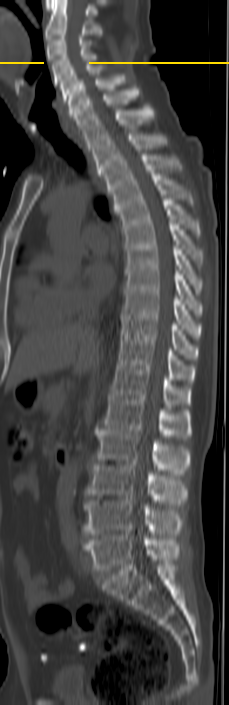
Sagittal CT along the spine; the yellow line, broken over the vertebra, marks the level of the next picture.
The slice is at C4.
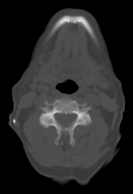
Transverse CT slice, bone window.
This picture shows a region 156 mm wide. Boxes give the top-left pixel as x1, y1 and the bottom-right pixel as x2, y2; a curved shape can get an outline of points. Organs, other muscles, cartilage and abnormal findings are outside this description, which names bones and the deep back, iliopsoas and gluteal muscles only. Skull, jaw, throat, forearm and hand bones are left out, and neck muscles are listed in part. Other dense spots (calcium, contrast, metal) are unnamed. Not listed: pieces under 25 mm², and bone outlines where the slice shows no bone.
[{"structure": "C4 vertebra", "location": "x1=40 y1=100 x2=90 y2=145"}]